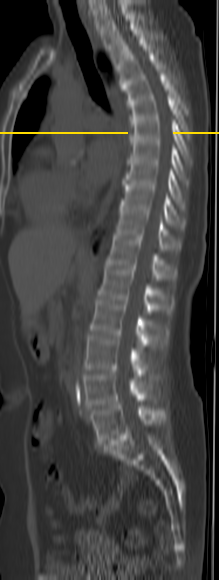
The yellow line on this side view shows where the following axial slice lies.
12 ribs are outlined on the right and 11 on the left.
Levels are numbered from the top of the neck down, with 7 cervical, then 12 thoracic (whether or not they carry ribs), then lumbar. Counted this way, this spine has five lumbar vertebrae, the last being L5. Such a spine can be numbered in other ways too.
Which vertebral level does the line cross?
The slice is at T7.
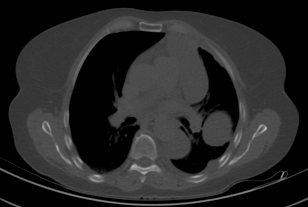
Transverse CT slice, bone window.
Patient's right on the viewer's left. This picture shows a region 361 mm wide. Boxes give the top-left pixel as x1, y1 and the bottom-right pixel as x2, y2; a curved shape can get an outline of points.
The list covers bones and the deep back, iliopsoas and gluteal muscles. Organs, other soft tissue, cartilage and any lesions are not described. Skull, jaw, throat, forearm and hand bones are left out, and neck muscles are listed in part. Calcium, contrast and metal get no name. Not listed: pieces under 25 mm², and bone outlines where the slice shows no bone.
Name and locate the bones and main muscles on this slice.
Part of T6: x1=141 y1=176 x2=144 y2=181. The T7 vertebra is at x1=132 y1=134 x2=156 y2=159 and x1=129 y1=164 x2=163 y2=174. Sternum: x1=139 y1=22 x2=162 y2=31. The left scapula is at x1=229 y1=124 x2=266 y2=164. Right scapula at x1=42 y1=121 x2=71 y2=164. The left deep back muscles are at x1=147 y1=173 x2=173 y2=187. Right deep back muscles: x1=117 y1=172 x2=139 y2=186. The right ribs are at x1=73 y1=44 x2=93 y2=83 and x1=64 y1=111 x2=67 y2=127 and x1=65 y1=136 x2=71 y2=149 and x1=74 y1=157 x2=82 y2=169 and x1=89 y1=174 x2=103 y2=181. The left ribs are at x1=217 y1=53 x2=233 y2=78 and x1=240 y1=102 x2=244 y2=119 and x1=234 y1=132 x2=241 y2=146 and x1=219 y1=154 x2=229 y2=167 and x1=187 y1=174 x2=206 y2=182.